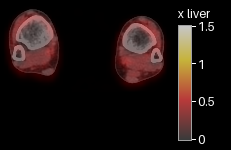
18F-FDG PET/CT, axial view; fused image.
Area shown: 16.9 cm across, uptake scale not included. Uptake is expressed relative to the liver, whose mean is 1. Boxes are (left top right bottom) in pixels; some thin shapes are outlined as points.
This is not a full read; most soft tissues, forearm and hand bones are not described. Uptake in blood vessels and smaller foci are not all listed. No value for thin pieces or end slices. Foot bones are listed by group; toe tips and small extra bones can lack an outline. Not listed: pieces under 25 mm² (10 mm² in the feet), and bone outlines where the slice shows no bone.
Lower legs.
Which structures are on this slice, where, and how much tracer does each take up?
Structures:
- Left fibula: (150 48 161 62)
- Right fibula: (12 44 25 60)
- Left tibia: (122 23 156 54); mean uptake 0.1 times the liver's
- Right tibia: (16 15 53 50); mean uptake 0.1 times the liver's